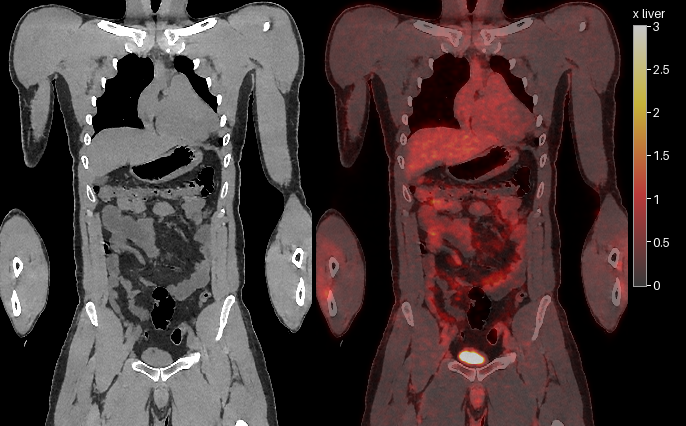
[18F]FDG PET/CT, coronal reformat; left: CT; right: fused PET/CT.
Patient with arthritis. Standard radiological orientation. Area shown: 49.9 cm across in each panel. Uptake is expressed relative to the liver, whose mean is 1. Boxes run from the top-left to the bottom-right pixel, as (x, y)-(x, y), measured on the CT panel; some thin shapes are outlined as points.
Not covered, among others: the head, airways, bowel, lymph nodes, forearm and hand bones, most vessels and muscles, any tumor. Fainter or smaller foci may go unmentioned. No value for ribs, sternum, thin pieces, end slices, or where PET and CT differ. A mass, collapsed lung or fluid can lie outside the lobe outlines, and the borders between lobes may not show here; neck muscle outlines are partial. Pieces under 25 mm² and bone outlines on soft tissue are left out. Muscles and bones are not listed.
The plane lies in the front part of the trunk.
| Structure | Location | Uptake |
|---|---|---|
| bladder | (141, 347)-(171, 365) | peak above the display maximum of 3 x liver |
| gallbladder | (93, 176)-(106, 183) | - |
| liver | (89, 126)-(187, 176) | here 1.0 times the whole liver's mean |
| middle lobe of the right lung | (93, 87)-(142, 130) | about 0.2 x liver |
| upper lobe of the left lung | outline (175, 56) (185, 56) (191, 60) (195, 74) (205, 79) (207, 90) (216, 97) (215, 109) (197, 93) (188, 76) (183, 71) (175, 68) | about 0.2 x liver |
| upper lobe of the right lung | (105, 52)-(153, 89) | about 0.2 x liver |
| stomach with its contents | (129, 142)-(202, 181) | about 0.3 x liver |
| left lobe of the thyroid | (157, 0)-(169, 14) | - |
| right lobe of the thyroid | (142, 0)-(151, 13) | - |
| heart muscle | (188, 106)-(217, 131) | - |
| right atrium | (138, 84)-(160, 120) | about 0.8 x liver |
| left ventricle | (206, 121)-(209, 124) | - |
| right ventricle | (154, 82)-(203, 134) | about 0.8 x liver |
| aorta | (154, 64)-(163, 81) | - |
| left iliac artery | (188, 326)-(193, 335) | - |
| right iliac artery | (126, 325)-(131, 336) | - |
| left external iliac or femoral vein | (186, 335)-(193, 349) | - |
| right external iliac or femoral vein | (126, 335)-(135, 353) | - |
| pulmonary artery | (171, 74)-(184, 81) | - |